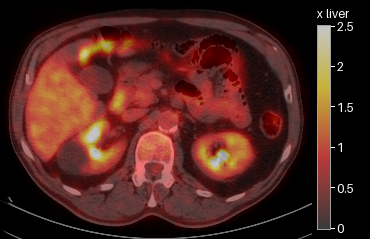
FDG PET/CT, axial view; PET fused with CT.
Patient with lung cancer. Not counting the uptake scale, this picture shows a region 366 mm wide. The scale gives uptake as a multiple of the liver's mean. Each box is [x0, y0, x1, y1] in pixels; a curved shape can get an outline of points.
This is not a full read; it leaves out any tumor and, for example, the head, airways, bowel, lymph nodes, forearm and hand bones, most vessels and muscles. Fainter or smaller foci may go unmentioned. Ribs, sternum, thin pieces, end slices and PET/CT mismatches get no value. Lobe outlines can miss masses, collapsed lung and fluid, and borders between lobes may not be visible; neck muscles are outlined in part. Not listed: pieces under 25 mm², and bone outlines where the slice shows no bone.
Abdominal level.
Structures:
Left adrenal gland: [185, 115, 195, 121]
Gallbladder: [69, 64, 111, 92]; mean uptake 0.5 times the liver's
Left kidney: [191, 133, 252, 179]; mean uptake 1.3 times the liver's
Right kidney: [59, 121, 126, 173]; mean uptake 1.1 times the liver's
Liver: [25, 39, 105, 161] and [118, 48, 133, 55]; here 1.1 times the whole liver's mean away from the focus
Pancreas: [133, 70, 161, 105]; mean uptake 0.8 times the liver's
Stomach: [125, 62, 146, 75]
Aorta: [157, 111, 178, 129]; mean uptake 0.8 times the liver's
Inferior vena cava: [123, 108, 145, 121]
Left deep back muscles: [159, 185, 221, 217]; mean uptake 0.3 times the liver's
Right deep back muscles: [82, 184, 145, 215]; mean uptake 0.3 times the liver's
Right psoas: [126, 151, 132, 165]
Vertebrae (parts of two levels): [132, 132, 173, 187] and [140, 176, 145, 182] and [158, 177, 166, 185] and [149, 196, 154, 206]; mean uptake 1.0 times the liver's
Right ribs: [22, 140, 32, 158] and [100, 184, 112, 189] and [63, 185, 80, 195]
Left ribs: [285, 87, 291, 102] and [281, 145, 290, 161] and [196, 190, 212, 196] and [227, 193, 245, 201]
On PET there is increased uptake at [210, 150, 227, 168], in or next to the left kidney (peak above 2.5 times the liver's mean, the top of the scale). On PET there is increased uptake at [86, 125, 99, 142] and [90, 147, 101, 158], in or next to the right kidney (highest among them: peak above 2.5 times the liver's mean, the top of the scale).
Focal uptake in the liver, at [82, 51, 86, 57]: peak uptake 2.3 times the liver's mean.